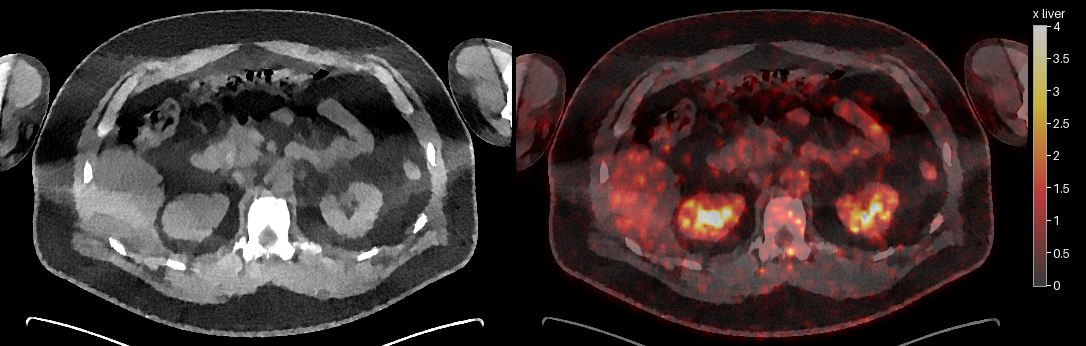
18F-FDG PET/CT, axial slice; CT on the left, PET fused with CT on the right.
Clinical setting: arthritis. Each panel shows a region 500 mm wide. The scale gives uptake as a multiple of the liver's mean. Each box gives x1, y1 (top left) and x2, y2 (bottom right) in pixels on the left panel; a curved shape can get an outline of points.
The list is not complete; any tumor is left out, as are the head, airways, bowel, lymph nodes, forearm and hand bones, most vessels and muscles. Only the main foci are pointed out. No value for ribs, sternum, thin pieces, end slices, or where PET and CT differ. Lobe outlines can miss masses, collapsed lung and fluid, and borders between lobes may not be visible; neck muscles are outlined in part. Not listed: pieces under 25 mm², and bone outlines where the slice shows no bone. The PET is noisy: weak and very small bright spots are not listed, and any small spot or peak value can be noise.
Abdomen.
On this slice:
- Left kidney: x1=321 y1=182 x2=381 y2=237; mean uptake 1.9 times the liver's
- Right kidney: x1=161 y1=193 x2=228 y2=240; mean uptake 2.7 times the liver's
- Liver: x1=92 y1=150 x2=158 y2=250; here 1.0 times the whole liver's mean
- Pancreas: x1=216 y1=130 x2=260 y2=166; mean uptake 0.7 times the liver's
- Aorta: x1=272 y1=172 x2=292 y2=192; mean uptake 1.0 times the liver's
- Inferior vena cava: x1=232 y1=172 x2=251 y2=183
- Left deep back muscles: x1=275 y1=254 x2=362 y2=293; mean uptake 0.2 times the liver's
- Right deep back muscles: x1=174 y1=257 x2=262 y2=298; mean uptake 0.3 times the liver's
- Left humerus: x1=502 y1=76 x2=511 y2=126
- Vertebra: x1=242 y1=198 x2=294 y2=260; mean uptake 1.1 times the liver's
- Right ribs: x1=84 y1=162 x2=91 y2=181 and x1=109 y1=237 x2=125 y2=253 and x1=236 y1=239 x2=244 y2=247 and x1=167 y1=259 x2=184 y2=269
- Left ribs: x1=428 y1=142 x2=434 y2=164 and x1=414 y1=214 x2=425 y2=232 and x1=303 y1=247 x2=322 y2=254 and x1=358 y1=250 x2=377 y2=259
Increased uptake in or close to the left kidney lies at x1=334 y1=193 x2=373 y2=232 and x1=373 y1=197 x2=379 y2=201; brightest of these: peak over 4 x liver, where the scale ends. On PET there is increased uptake at x1=166 y1=218 x2=173 y2=226, x1=169 y1=200 x2=178 y2=208 and x1=178 y1=204 x2=221 y2=233, in or next to the right kidney (brightest of these: peak over 4 x liver, where the scale ends).